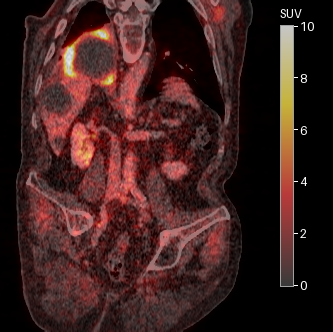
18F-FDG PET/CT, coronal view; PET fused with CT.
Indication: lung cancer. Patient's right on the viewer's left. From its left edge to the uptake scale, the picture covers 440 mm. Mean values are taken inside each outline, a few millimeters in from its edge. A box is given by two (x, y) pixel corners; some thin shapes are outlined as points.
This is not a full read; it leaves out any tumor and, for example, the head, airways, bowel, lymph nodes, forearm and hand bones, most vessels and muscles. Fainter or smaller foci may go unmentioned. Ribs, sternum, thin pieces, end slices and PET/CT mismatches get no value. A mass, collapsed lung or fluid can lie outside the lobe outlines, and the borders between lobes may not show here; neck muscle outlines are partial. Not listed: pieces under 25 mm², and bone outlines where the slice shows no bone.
The plane lies in the middle of the trunk.
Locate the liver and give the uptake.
Outline (78, 75) (85, 77) (91, 83) (89, 95) (70, 122) (63, 136) (60, 134) (57, 136) (56, 134) (53, 137) (53, 143) (55, 146) (56, 144) (54, 149) (57, 150) (59, 148) (58, 155) (55, 155) (48, 142) (48, 133) (41, 117) (41, 109) (44, 105) (48, 111) (58, 113) (58, 109) (59, 111) (65, 107) (70, 107) (71, 99) (67, 98) (67, 94) (60, 83) (67, 77) (77, 77); SUVmean 2.8.
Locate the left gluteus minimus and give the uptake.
Outline (211, 225) (216, 225) (215, 232) (198, 245) (194, 249) (190, 260) (185, 262) (183, 260) (183, 251) (186, 244) (193, 236) (201, 233); SUVmean 1.1.
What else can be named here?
Right kidney: (70, 124)-(92, 168); SUVmean 4.0
Right gluteus maximus: (32, 242)-(96, 320); SUVmean 1.1
Left gluteus medius: (197, 225)-(226, 273); SUVmean 1.7
Inferior vena cava: (106, 137)-(120, 190); SUVmean 2.8
Left adrenal gland: (146, 111)-(153, 121) and (152, 124)-(157, 125)
Right psoas: (79, 154)-(103, 200); SUVmean 1.5
Left scapula: (210, 0)-(218, 5)
Right iliac or femoral vein: (102, 191)-(117, 205)
Left iliac or femoral artery: (130, 182)-(147, 207); SUVmean 2.8
Vertebrae (parts of five levels): (125, 0)-(143, 1) and (117, 2)-(130, 10) and (134, 2)-(144, 22) and (125, 15)-(130, 20) and (119, 23)-(144, 38) and (121, 39)-(143, 55) and (123, 56)-(138, 61); SUVmean 1.7
Right hip bone: outline (31, 171) (35, 173) (41, 187) (57, 201) (73, 210) (82, 210) (85, 216) (86, 230) (77, 235) (72, 235) (68, 232) (67, 219) (62, 208) (35, 188) (27, 185) (27, 176); SUVmean 1.7
Portal and splenic vein: (161, 118)-(169, 123)
Left iliopsoas: outline (151, 173) (157, 174) (162, 182) (174, 210) (196, 210) (203, 206) (209, 206) (212, 211) (206, 217) (197, 218) (188, 224) (182, 224) (174, 228) (164, 228) (159, 224) (150, 205) (147, 180); SUVmean 1.2
Aorta: (119, 53)-(148, 117) and (123, 152)-(134, 185); SUVmean 2.8
Left hip bone: outline (222, 204) (229, 216) (228, 218) (217, 220) (201, 232) (193, 235) (184, 244) (177, 262) (171, 267) (146, 271) (160, 245) (159, 234) (161, 231) (188, 225) (197, 219) (206, 218); SUVmean 1.3
Left ribs: outline (189, 0) (197, 0) (201, 4) (202, 8) (204, 9) (204, 14) (206, 15) (206, 20) (198, 12) (197, 9) (193, 7) and (151, 2)-(157, 8) and (205, 26)-(214, 48) and (213, 54)-(221, 85) and (224, 105)-(228, 123) and (221, 146)-(223, 151)
Right iliac or femoral artery: (121, 184)-(129, 194)
Right lower lobe: (66, 2)-(108, 40); SUVmean 0.6
Right iliopsoas: outline (44, 182) (56, 191) (74, 195) (82, 204) (82, 207) (80, 209) (69, 207) (60, 202) (43, 187); SUVmean 1.1
Right ribs: (67, 0)-(81, 12) and (103, 0)-(110, 7) and (55, 21)-(64, 37) and (44, 43)-(53, 65) and (34, 77)-(40, 93) and (32, 114)-(35, 127)
Left gluteus maximus: (123, 283)-(204, 331); SUVmean 0.7
Left iliac or femoral vein: outline (118, 195) (122, 195) (123, 197) (125, 195) (131, 199) (136, 199) (141, 207) (149, 214) (150, 220) (147, 222) (142, 220) (139, 208) (133, 203) (123, 202); SUVmean 2.2
Left kidney: (161, 161)-(187, 179); SUVmean 2.5
Right gluteus medius: (27, 189)-(63, 247); SUVmean 1.7
Pancreas: (166, 118)-(183, 127)
Left lower lobe: (144, 0)-(223, 117); SUVmean 0.4
Right adrenal gland: (91, 90)-(97, 98)
Sacrum: (84, 212)-(92, 228)
Spleen: (161, 81)-(199, 108); SUVmean 2.0
On PET there is increased uptake at (77, 150)-(81, 155), (78, 131)-(83, 138) and (83, 152)-(91, 164), in or next to the right kidney (brightest of these: peak SUV 6.2 in this picture).
An area of increased uptake lies in the chest, right of the midline, next to the liver, covering (62, 38)-(80, 76); peak above SUV 10, the top of the scale. A focus of increased uptake lies in the chest, right of the midline, next to the right lower lobe, at (83, 28)-(109, 40); peak above SUV 10, the top of the scale. Focal uptake in the lower chest or upper abdomen, right of the midline, at (101, 73)-(113, 83): peak SUV 9.2 in this picture.